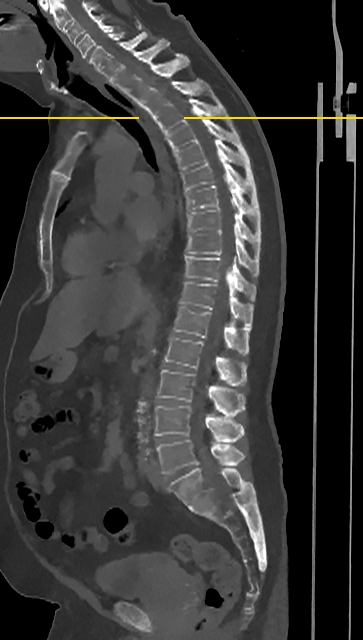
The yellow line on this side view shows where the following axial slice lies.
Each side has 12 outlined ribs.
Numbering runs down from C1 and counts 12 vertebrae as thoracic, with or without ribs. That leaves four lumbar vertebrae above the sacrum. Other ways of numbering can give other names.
The line runs through the body of T3.
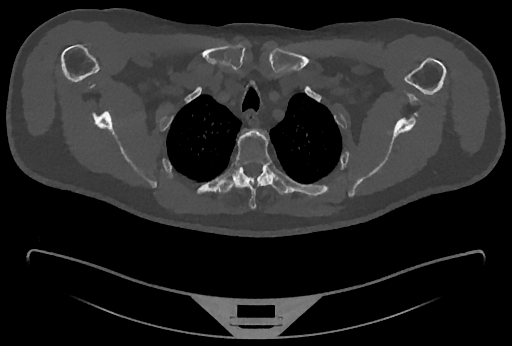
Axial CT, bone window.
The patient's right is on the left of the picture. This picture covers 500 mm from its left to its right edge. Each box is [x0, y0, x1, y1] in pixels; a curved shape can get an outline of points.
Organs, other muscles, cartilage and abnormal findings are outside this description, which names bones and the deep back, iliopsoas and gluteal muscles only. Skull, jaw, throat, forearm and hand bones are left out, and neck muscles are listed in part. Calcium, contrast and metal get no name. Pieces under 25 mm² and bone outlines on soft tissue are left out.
[{"structure": "T3 vertebra", "location": "[236, 133, 269, 164] and [249, 193, 255, 210]"}, {"structure": "part of T4", "location": "outline 239,168 243,171 243,175 252,180 254,184 249,182 249,185 233,187 229,192 218,193 219,188 224,183 238,175 and outline 264,166 266,166 266,172 273,179 283,183 287,191 284,195 281,195 271,185 258,184"}, {"structure": "left clavicle", "location": "[270, 48, 307, 73]"}, {"structure": "right clavicle", "location": "[202, 44, 243, 70]"}, {"structure": "left humerus", "location": "[407, 57, 446, 95]"}, {"structure": "right humerus", "location": "[61, 44, 97, 81]"}, {"structure": "left scapula", "location": "outline 416,114 412,129 393,142 389,158 383,167 362,182 355,195 351,196 350,191 355,183 369,176 384,161 396,123"}, {"structure": "right scapula", "location": "outline 104,111 108,111 111,117 112,129 123,152 147,180 155,183 154,187 141,178 124,159 115,139 108,132 96,127 93,114 100,116"}, {"structure": "left deep back muscles", "location": "[258, 188, 287, 207]"}, {"structure": "right deep back muscles", "location": "[220, 188, 248, 207]"}, {"structure": "right ribs", "location": "[184, 88, 200, 103] and [160, 117, 173, 131] and [163, 158, 173, 176] and [197, 170, 229, 193]"}, {"structure": "left ribs", "location": "[304, 87, 320, 101] and [334, 115, 347, 128] and [340, 152, 348, 170] and outline 274,167 295,182 323,186 325,190 316,195 296,190 289,191 277,177"}]